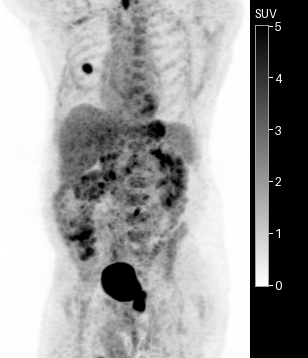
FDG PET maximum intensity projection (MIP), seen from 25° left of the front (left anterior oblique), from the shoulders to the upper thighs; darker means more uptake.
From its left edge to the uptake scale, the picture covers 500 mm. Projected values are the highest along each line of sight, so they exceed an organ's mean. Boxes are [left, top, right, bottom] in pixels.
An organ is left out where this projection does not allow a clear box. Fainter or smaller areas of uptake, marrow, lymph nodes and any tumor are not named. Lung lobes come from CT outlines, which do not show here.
| Structure | Location | Uptake |
|---|---|---|
| liver | [54, 103, 143, 198] | projected value about SUV 3.0 |
| spleen | [154, 120, 197, 169] | projected value about SUV 2.2 |
| right kidney | [90, 151, 122, 198] | peak above SUV 5, the top of the scale |
| left kidney | [151, 153, 190, 218] | peak above SUV 5, the top of the scale |
| urinary bladder | [99, 261, 144, 304] | peak above SUV 5, the top of the scale |
Focal uptake in the right lung field, in or next to the right upper lobe, at [81, 63, 93, 74]: peak above SUV 5, the top of the scale. Focal uptake in the lower neck, near the midline, at [120, 0, 131, 10]: peak above SUV 5, the top of the scale. Focal uptake over the portal and splenic vein, at [99, 156, 105, 163]: peak above SUV 5, the top of the scale.
Further increased uptake at [68, 227, 93, 247], [131, 290, 147, 312], [80, 246, 93, 260], [152, 147, 166, 163] and [97, 182, 105, 189] (brightest of these: peak above SUV 5, the top of the scale) lies outside the named organs, though on this projection it may overlap them. There is also increased uptake at [80, 173, 97, 181] on this projection (peak above SUV 5, the top of the scale).